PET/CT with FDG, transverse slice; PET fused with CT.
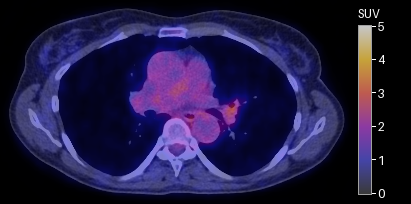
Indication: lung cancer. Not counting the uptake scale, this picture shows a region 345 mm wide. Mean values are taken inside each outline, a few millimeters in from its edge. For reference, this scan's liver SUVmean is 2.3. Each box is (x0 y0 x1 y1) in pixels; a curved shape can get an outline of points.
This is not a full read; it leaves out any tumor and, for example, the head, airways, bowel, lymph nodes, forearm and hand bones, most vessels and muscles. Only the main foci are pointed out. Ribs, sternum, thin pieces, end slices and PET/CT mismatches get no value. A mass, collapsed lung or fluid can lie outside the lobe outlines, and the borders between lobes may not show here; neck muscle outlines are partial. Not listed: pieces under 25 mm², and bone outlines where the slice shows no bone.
Thoracic level.
| Structure | Location | Uptake |
|---|---|---|
| lower lobe of the left lung | (199 113 294 174) | mean SUV 0.5, well below the liver |
| lower lobe of the right lung | (68 113 169 174) | mean SUV 0.4, well below the liver |
| upper lobe of the left lung | (188 37 295 117) | mean SUV 0.5, well below the liver |
| upper lobe of the right lung | (59 35 187 134) | mean SUV 0.4, well below the liver |
| aorta | (148 52 183 83) and (191 115 220 143) | mean SUV 1.7, below the liver |
| pulmonary artery | (136 57 209 109) | mean SUV 1.9, below the liver |
| left paraspinal muscles | (181 163 210 183) | mean SUV 0.7 |
| right paraspinal muscles | (145 163 172 182) | mean SUV 0.8 |
| left scapula | (290 117 324 152) | - |
| right scapula | (29 109 59 145) | - |
| sternum | (159 27 186 36) | - |
| vertebrae (parts of two levels) | (162 120 190 137) and (159 147 174 157) and (179 147 194 157) and (158 154 181 174) | - |
| right ribs | (101 32 124 46) and (56 64 69 79) and (53 97 58 111) and (62 135 83 165) and (124 138 162 177) | - |
| left ribs | (222 30 261 52) and (288 75 297 91) and (295 113 300 131) and outline 193,139 205,157 227,175 227,179 212,173 205,166 190,145 and (262 147 286 171) | - |